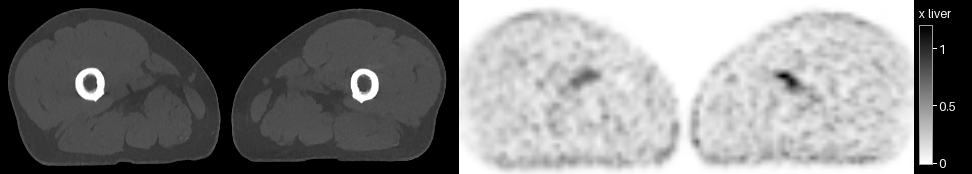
18F-FDG PET/CT, axial slice (bone window); CT on the left, PET in inverted gray scale on the right.
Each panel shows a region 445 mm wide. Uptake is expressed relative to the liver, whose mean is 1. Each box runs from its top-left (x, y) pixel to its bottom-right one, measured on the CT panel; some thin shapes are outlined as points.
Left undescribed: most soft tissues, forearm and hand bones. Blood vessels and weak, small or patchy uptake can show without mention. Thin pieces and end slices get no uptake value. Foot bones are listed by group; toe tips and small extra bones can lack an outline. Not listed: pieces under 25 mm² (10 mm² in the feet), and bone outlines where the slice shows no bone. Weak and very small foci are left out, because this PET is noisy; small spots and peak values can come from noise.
The slice passes through the thighs.
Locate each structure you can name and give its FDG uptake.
[{"structure": "left femur", "location": "(350, 66) to (380, 102)", "uptake": "mean uptake 0.2 times the liver's"}, {"structure": "right femur", "location": "(74, 65) to (105, 100)", "uptake": "mean uptake 0.3 times the liver's"}]